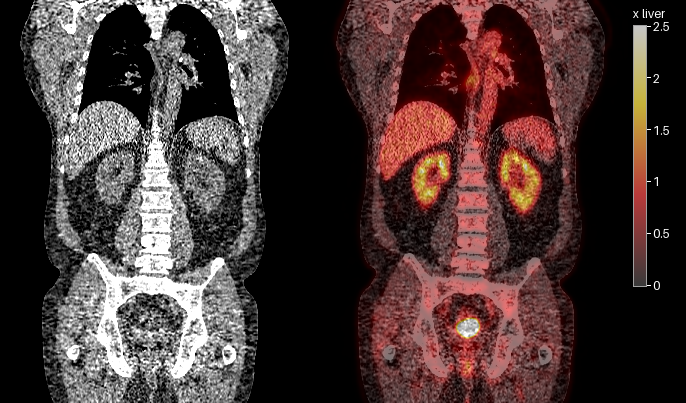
18F-FDG PET/CT, coronal reformat; left: CT; right: fused PET/CT.
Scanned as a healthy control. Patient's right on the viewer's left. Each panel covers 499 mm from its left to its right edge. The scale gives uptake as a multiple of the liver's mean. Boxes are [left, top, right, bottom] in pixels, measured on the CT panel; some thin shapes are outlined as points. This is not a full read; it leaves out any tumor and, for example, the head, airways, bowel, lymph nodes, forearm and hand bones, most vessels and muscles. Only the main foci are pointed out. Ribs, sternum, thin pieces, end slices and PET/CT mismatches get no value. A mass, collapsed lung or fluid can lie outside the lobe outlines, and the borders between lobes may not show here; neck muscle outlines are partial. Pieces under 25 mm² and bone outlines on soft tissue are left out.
The plane lies in the back part of the trunk.
| Structure | Location | Uptake |
|---|---|---|
| right adrenal gland | [132, 139, 137, 144] | - |
| left kidney | [183, 154, 225, 213] | mean uptake 1.4 times the liver's |
| right kidney | [95, 151, 133, 206] | mean uptake 1.5 times the liver's |
| liver | [65, 103, 139, 181] | here 1.0 times the whole liver's mean |
| left lower lobe | [175, 69, 237, 134] | mean uptake 0.3 times the liver's |
| right lower lobe | [78, 54, 152, 128] | mean uptake 0.3 times the liver's |
| left upper lobe | [168, 6, 228, 81] | mean uptake 0.2 times the liver's |
| right upper lobe | [87, 7, 148, 71] | mean uptake 0.2 times the liver's |
| spleen | [187, 119, 239, 165] | mean uptake 0.7 times the liver's |
| aorta | [162, 66, 181, 138] and [168, 34, 185, 62] | mean uptake 0.9 times the liver's |
| pulmonary artery | [181, 54, 194, 68] | - |
| left gluteus maximus | [206, 375, 235, 402] and [240, 325, 241, 335] | mean uptake 0.2 times the liver's |
| right gluteus maximus | [63, 366, 95, 402] and [59, 321, 66, 343] | mean uptake 0.2 times the liver's |
| left gluteus medius | [208, 267, 241, 343] | mean uptake 0.3 times the liver's |
| right gluteus medius | [60, 261, 99, 340] | mean uptake 0.4 times the liver's |
| left gluteus minimus | [208, 314, 220, 340] | - |
| right gluteus minimus | outline 99,299 102,300 102,310 100,311 97,323 91,333 87,336 87,328 92,323 92,319 96,314 96,306 | - |
| left psoas | [171, 186, 191, 263] | mean uptake 0.2 times the liver's |
| left iliopsoas | [186, 270, 205, 280] | - |
| right psoas | [104, 188, 139, 273] | mean uptake 0.2 times the liver's |
| left ilium, acetabulum and ischium | outline 216,258 222,258 224,264 219,268 213,279 206,284 201,293 201,314 207,336 202,345 194,352 190,367 182,376 172,377 170,369 177,360 181,334 188,317 185,309 181,307 187,295 188,284 192,287 202,284 207,279 | mean uptake 0.5 times the liver's |
| right ilium, acetabulum and ischium | outline 89,254 95,254 110,276 117,277 117,294 121,304 117,306 114,316 119,338 121,339 122,357 131,369 128,377 118,374 111,367 106,349 100,345 96,338 97,325 101,320 101,315 104,313 106,284 101,279 97,268 93,266 91,261 87,260 87,255 | mean uptake 0.5 times the liver's |
| sacrum | [118, 276, 187, 304] | mean uptake 0.6 times the liver's |
| left femur | [222, 346, 235, 364] | mean uptake 0.1 times the liver's |
| right femur | [67, 344, 78, 360] | - |
| left scapula | outline 227,0 240,0 235,7 235,17 237,27 245,32 244,39 238,39 233,13 219,2 | mean uptake 0.3 times the liver's |
| right scapula | outline 71,0 93,0 82,6 76,13 75,30 72,34 67,33 65,30 66,23 73,20 | mean uptake 0.4 times the liver's |
| vertebrae (parts of 12 levels) | [157, 4, 162, 6] and [146, 9, 164, 21] and [150, 22, 162, 34] and [153, 35, 156, 39] and [153, 126, 157, 129] and [151, 141, 158, 148] and [146, 151, 166, 166] and [142, 170, 169, 185] and [140, 192, 172, 209] and [140, 214, 171, 231] and [140, 234, 169, 253] and [134, 256, 171, 273] | mean uptake 0.6 times the liver's |
| right ribs | [115, 0, 125, 3] and [137, 4, 144, 12] and [96, 15, 105, 21] and [87, 35, 91, 43] and [83, 53, 88, 59] and [79, 67, 84, 75] and [76, 84, 81, 90] and [75, 97, 79, 105] and [71, 113, 75, 122] and [64, 136, 68, 143] and [60, 166, 63, 172] | - |
| left ribs | [166, 3, 175, 9] and [201, 9, 211, 17] and [217, 31, 222, 37] and [224, 45, 227, 53] and [228, 63, 232, 72] and [230, 81, 235, 88] and [234, 97, 239, 106] and [239, 116, 243, 125] and [244, 136, 248, 146] and [247, 170, 249, 176] | - |
On PET there is increased uptake at [208, 164, 210, 170], in or next to the left kidney (peak uptake 2.4 times the liver's mean). On PET there is increased uptake at [103, 169, 107, 172], [110, 161, 113, 163] and [123, 160, 127, 168], in or next to the right kidney (brightest of these: peak above 2.5 times the liver's mean, the top of the scale).
Further areas of uptake in the abdomen or pelvis: [140, 318, 162, 336]; peak above 2.5 times the liver's mean, the top of the scale.